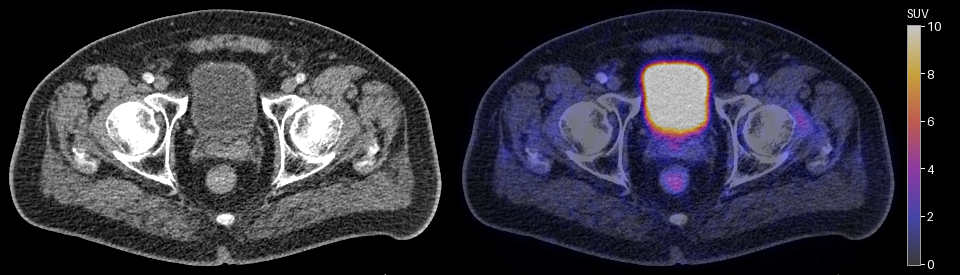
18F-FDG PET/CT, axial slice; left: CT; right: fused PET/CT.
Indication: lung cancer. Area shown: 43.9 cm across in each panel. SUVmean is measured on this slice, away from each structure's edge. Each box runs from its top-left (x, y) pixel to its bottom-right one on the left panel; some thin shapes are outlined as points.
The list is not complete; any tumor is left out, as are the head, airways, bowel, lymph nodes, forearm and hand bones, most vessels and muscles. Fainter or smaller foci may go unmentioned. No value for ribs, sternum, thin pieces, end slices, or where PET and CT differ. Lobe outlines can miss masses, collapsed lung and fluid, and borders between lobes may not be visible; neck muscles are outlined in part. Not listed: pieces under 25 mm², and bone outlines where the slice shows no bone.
The slice passes through the pelvis.
The bladder is at (189, 62) to (256, 136), peak above the display maximum of SUV 10. The left external iliac or femoral artery is at (296, 72) to (306, 82). Right external iliac or femoral artery: (142, 73) to (153, 82). Left external iliac or femoral vein at (282, 78) to (296, 92). The right external iliac or femoral vein is at (153, 75) to (167, 89). Left gluteus maximus, (250, 166) to (410, 237), mean SUV 0.6. Right gluteus maximus (45, 166) to (193, 240): mean SUV 0.7. The right gluteus medius is at (53, 109) to (79, 163), mean SUV 1.1. Left gluteus minimus: (360, 104) to (369, 132). Right gluteus minimus at (77, 130) to (89, 152). Left iliopsoas muscle (311, 69) to (352, 99): mean SUV 0.9. Right iliopsoas muscle, (99, 69) to (136, 94), mean SUV 0.8. Left pelvic bone around the acetabulum (261, 96) to (334, 188): mean SUV 0.8. Right pelvic bone around the acetabulum (115, 94) to (187, 185): mean SUV 0.7. Coccyx or lowest sacrum: (217, 214) to (234, 225). Left femur, (290, 104) to (343, 156) and (358, 143) to (377, 168), mean SUV 0.5. Right femur, (105, 101) to (159, 154) and (73, 148) to (94, 167), mean SUV 0.5.